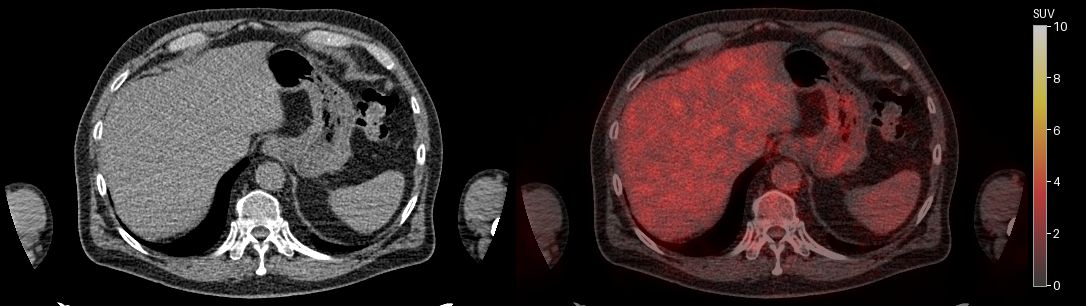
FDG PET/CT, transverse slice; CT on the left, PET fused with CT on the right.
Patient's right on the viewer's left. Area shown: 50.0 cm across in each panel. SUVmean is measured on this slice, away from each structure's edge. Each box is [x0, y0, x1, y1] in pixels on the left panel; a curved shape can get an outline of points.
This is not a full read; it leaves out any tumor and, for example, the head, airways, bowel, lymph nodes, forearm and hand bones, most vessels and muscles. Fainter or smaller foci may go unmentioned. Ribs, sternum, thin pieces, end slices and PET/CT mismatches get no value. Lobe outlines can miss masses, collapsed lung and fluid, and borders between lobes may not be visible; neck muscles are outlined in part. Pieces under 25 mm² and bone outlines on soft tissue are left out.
Lower chest and upper abdomen.
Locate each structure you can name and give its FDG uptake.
Structures:
Liver: [101, 41, 282, 239]; SUVmean 2.4
Left lower lobe: [314, 237, 344, 250]
Right lower lobe: outline 243,160 247,160 247,165 231,183 222,231 207,250 178,256 141,242 163,246 191,234 211,216 221,180; SUVmean 0.3, well below the liver
Spleen: [329, 170, 404, 233]; SUVmean 1.6, below the liver
Stomach: [266, 47, 356, 176]; SUVmean 1.4, below the liver
Aorta: [255, 161, 283, 189]; SUVmean 1.7, below the liver
Inferior vena cava: [226, 144, 247, 160]; SUVmean 2.3, similar to the liver
Left deep back muscles: [266, 251, 333, 279]; SUVmean 0.8
Right deep back muscles: [191, 252, 256, 277]; SUVmean 0.8
Vertebrae (parts of two levels): [231, 190, 293, 259] and [255, 246, 267, 274]; SUVmean 1.9
Right ribs: [112, 70, 128, 89] and [94, 121, 102, 137] and [97, 174, 105, 194] and [214, 223, 238, 254] and [118, 227, 145, 253]
Left ribs: [411, 97, 419, 113] and [417, 144, 424, 162] and [401, 195, 416, 222] and outline 284,222 291,235 299,243 315,252 328,255 331,259 318,259 292,248 281,231